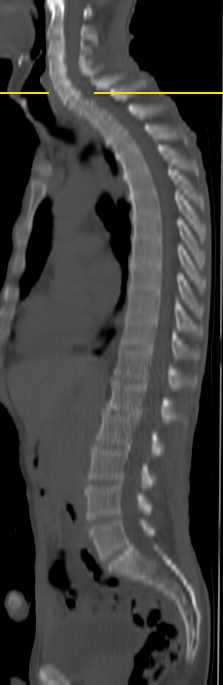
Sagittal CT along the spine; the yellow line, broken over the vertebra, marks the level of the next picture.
The line crosses the C6 vertebral body.
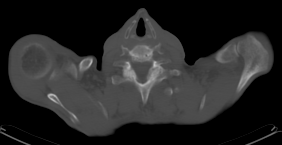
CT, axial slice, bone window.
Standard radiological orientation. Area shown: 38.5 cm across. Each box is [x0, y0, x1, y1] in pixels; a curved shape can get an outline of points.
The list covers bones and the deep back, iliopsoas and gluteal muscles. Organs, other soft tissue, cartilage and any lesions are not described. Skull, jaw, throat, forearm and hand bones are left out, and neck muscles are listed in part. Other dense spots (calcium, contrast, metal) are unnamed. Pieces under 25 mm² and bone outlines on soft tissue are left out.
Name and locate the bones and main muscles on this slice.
Structures:
C6: outline 159,44 163,51 161,56 154,49 149,55 143,56 134,56 125,52 121,58 121,63 119,60 123,52 122,47 131,50 137,45 152,48
Part of C7: outline 151,54 159,55 162,60 168,59 169,61 149,72 152,66 150,61 133,61 131,57 128,57 125,60 129,62 136,77 132,79 123,74 121,66 113,64 116,61 121,64 127,55 143,57
Part of T1: outline 160,68 170,70 171,75 150,88 144,103 133,81 118,84 112,82 113,76 122,77 123,75 143,84 147,81 150,72
Part of T2: [165, 88, 171, 94]
Left rib 1: [169, 69, 180, 74]
Left clavicle: [217, 46, 237, 61]
Right clavicle: [77, 58, 91, 73]
Right humerus: [24, 43, 51, 78]
Left scapula: [237, 38, 263, 89]
Right scapula: outline 49,93 55,94 61,103 76,117 76,120 73,120 63,107 51,100 47,96 and [67, 64, 77, 77] and [50, 70, 61, 79]
Left paraspinal muscles: [150, 85, 169, 110]
Right paraspinal muscles: [121, 84, 139, 108]